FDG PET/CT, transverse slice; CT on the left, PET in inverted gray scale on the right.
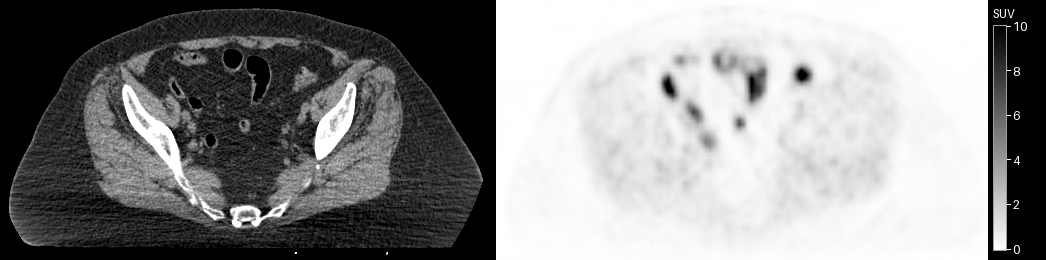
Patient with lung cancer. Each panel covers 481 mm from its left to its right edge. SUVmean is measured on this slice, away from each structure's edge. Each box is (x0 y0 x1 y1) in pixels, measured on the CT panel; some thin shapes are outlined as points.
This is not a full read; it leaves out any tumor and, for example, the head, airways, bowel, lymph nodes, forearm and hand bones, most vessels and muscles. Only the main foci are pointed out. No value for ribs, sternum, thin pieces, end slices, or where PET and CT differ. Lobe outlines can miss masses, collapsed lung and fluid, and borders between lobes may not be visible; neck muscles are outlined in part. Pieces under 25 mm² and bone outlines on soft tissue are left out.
Pelvis.
Anatomy and uptake:
Left iliac artery: (301 101 308 111)
Right iliac artery: (181 110 190 120)
Left iliac vein: (297 110 306 122)
Right iliac vein: (187 121 196 131)
Left gluteus maximus: (289 152 388 217); SUVmean about 1.2
Right gluteus maximus: outline 98,161 134,170 141,177 193,204 205,215 205,220 197,222 168,209 115,196 101,180; SUVmean about 1.1
Left gluteus medius: outline 386,78 390,80 397,109 396,131 390,145 367,159 329,171 329,164 338,153 359,137 374,119 380,84; SUVmean about 1.0
Right gluteus medius: outline 92,92 102,95 111,125 120,136 165,167 163,176 152,176 139,166 109,162 95,154 86,128 86,103; SUVmean about 1.2
Left gluteus minimus: outline 368,81 373,84 373,99 367,122 353,139 344,143 357,117 361,86; SUVmean about 0.9
Right gluteus minimus: outline 110,86 119,93 126,117 145,138 148,148 130,139 118,126 107,99 106,90; SUVmean about 0.8
Left iliopsoas: outline 355,63 362,67 359,76 345,86 339,99 323,116 312,116 309,103 315,93 325,89; SUVmean about 1.0
Right iliopsoas: outline 124,73 157,97 176,101 179,107 176,122 166,125 155,119 127,85; SUVmean about 0.8
Left ilium: (315 83 356 159); SUVmean about 0.9
Right ilium: outline 124,86 133,90 149,115 170,129 190,193 178,183 174,170 160,153 130,122 124,106; SUVmean about 1.0
Sacrum: (231 203 286 226) and (200 198 223 219); SUVmean about 0.6
There is also increased uptake at (166 75 180 98), (298 66 314 82), (192 105 203 120), (218 56 224 67) and (240 119 247 127) (highest among them: peak over SUV 10, where the scale ends), outside the named organs. Uptake is also increased at (251 68 269 102) (peak over SUV 10, where the scale ends).